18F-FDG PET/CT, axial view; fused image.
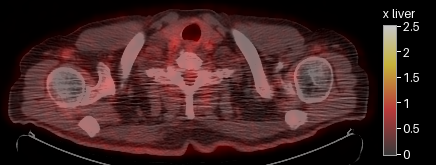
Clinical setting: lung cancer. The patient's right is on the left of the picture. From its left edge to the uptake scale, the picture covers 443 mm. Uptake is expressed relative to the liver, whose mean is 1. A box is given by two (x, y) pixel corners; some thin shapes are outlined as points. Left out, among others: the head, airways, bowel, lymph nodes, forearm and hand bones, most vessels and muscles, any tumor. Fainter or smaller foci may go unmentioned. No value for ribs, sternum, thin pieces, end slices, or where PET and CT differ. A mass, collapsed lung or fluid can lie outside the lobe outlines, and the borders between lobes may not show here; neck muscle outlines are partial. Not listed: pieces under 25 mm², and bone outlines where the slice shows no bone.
The slice passes through the thoracic inlet.
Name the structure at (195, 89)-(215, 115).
Left deep back muscles, mean uptake 0.5 times the liver's.
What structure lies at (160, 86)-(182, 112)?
Right deep back muscles, mean uptake 0.4 times the liver's.
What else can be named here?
Left scapula: (286, 109)-(306, 127) and (280, 81)-(296, 95); mean uptake 0.3 times the liver's
Right rib: (144, 67)-(164, 76)
Right humerus: (47, 67)-(86, 108); mean uptake 0.2 times the liver's
Right scapula: (81, 68)-(115, 105) and (79, 115)-(98, 135); mean uptake 0.5 times the liver's
Left rib: (218, 68)-(234, 75)
Vertebrae (parts of two levels): (176, 52)-(201, 68) and outline (168, 69) (179, 73) (188, 86) (194, 84) (199, 72) (217, 72) (221, 77) (219, 82) (206, 82) (193, 92) (192, 118) (186, 115) (184, 90) (175, 83) (155, 81) (158, 74) (166, 73); mean uptake 0.5 times the liver's
Left humerus: (293, 57)-(332, 102); mean uptake 0.1 times the liver's
Right thyroid lobe: (169, 22)-(188, 45)
Right clavicle: (122, 34)-(142, 77)
Left clavicle: outline (233, 31) (242, 34) (253, 46) (262, 72) (274, 88) (270, 97) (261, 95) (257, 90) (252, 68); mean uptake 0.3 times the liver's
Left thyroid lobe: (199, 22)-(211, 43)